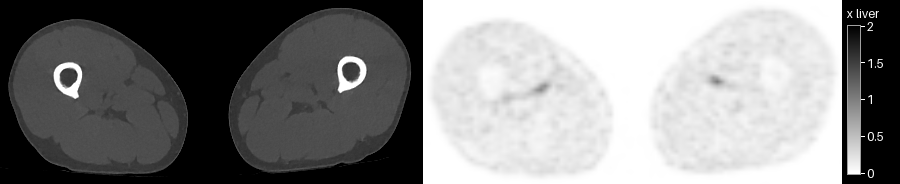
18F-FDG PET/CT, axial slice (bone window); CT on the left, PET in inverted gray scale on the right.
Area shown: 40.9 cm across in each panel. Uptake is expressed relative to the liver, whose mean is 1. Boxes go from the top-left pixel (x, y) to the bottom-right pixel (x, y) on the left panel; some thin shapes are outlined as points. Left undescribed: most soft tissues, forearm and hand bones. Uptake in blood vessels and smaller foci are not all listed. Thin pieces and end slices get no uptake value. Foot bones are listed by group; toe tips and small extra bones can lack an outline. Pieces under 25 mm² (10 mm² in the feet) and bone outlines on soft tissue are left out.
Thigh level.
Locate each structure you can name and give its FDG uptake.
Left femur, (336, 54) to (368, 92), about 0.1 x liver. Right femur (52, 61) to (82, 98): about 0.1 x liver.